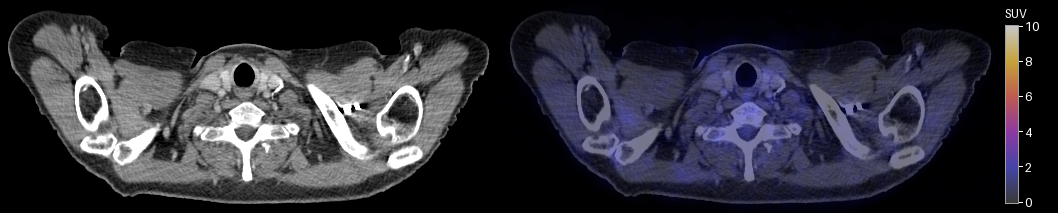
PET/CT with FDG, axial slice; left: CT; right: fused PET/CT.
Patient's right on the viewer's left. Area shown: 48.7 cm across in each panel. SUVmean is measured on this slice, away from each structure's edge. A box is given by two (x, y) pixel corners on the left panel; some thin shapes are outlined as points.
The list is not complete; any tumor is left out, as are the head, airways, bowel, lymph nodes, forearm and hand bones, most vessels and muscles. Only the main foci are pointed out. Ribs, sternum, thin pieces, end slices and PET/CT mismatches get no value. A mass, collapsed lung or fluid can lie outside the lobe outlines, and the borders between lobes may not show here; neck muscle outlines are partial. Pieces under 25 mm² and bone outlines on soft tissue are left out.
Lower neck and top of the chest.
The left thyroid lobe is at (258, 72)-(268, 91). The right thyroid lobe is at (220, 70)-(230, 90). Left deep back muscles, (253, 147)-(283, 174), SUVmean 0.8. The right deep back muscles are at (204, 144)-(238, 171), SUVmean 0.8. Left clavicle, outline (310, 86) (332, 101) (359, 141) (373, 151) (377, 150) (372, 157) (359, 158) (342, 146), SUVmean 0.6. Right clavicle, (113, 129)-(154, 163), SUVmean 0.7. Left humerus, (376, 85)-(422, 144), SUVmean 0.4. Right humerus (75, 75)-(107, 132): SUVmean 0.5. Left scapula (385, 137)-(420, 167): SUVmean 0.3. Right scapula, (81, 128)-(116, 154), SUVmean 0.7. Vertebrae (parts of two levels) (228, 103)-(264, 123) and outline (231, 123) (237, 126) (233, 127) (233, 133) (244, 143) (252, 140) (264, 124) (280, 124) (287, 132) (287, 137) (264, 137) (250, 147) (250, 179) (242, 176) (244, 155) (235, 143) (227, 139) (202, 139) (207, 127) (223, 127): SUVmean 1.4. Right rib at (194, 127)-(201, 133). Left rib at (287, 124)-(298, 133).